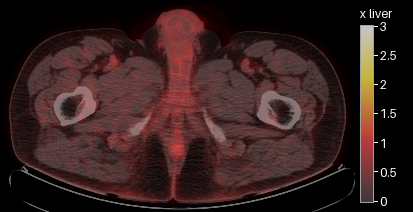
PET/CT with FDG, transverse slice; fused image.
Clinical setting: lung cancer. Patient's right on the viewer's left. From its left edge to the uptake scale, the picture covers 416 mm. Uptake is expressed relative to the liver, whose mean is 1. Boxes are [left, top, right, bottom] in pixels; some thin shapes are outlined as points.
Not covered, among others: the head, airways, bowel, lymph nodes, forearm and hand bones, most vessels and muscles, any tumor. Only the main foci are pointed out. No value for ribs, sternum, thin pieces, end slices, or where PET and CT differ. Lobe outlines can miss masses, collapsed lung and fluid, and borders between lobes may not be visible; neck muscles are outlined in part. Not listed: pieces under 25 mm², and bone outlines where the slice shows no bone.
Pelvic level.
[{"structure": "left gluteus maximus", "location": "[216, 138, 310, 184]", "uptake": "about 0.2 x liver"}, {"structure": "right gluteus maximus", "location": "[42, 133, 128, 180]", "uptake": "about 0.2 x liver"}, {"structure": "left iliopsoas muscle", "location": "[257, 81, 271, 95]"}, {"structure": "right iliopsoas muscle", "location": "[84, 76, 96, 89]"}, {"structure": "left ischiopubic ramus and ischium", "location": "outline 204,114 222,131 225,138 223,142 218,141 213,136 206,123"}, {"structure": "right ischiopubic ramus and ischium", "location": "[129, 116, 148, 135]"}, {"structure": "left femur", "location": "[258, 91, 300, 129]", "uptake": "about 0.2 x liver"}, {"structure": "right femur", "location": "[53, 86, 95, 125]", "uptake": "about 0.2 x liver"}]